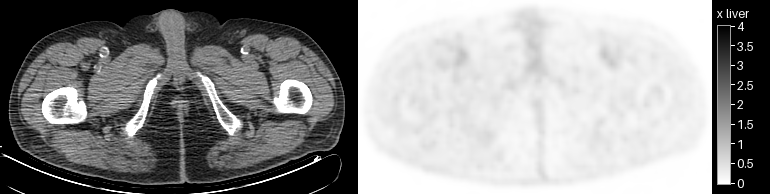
18F-FDG PET/CT, axial slice; left: CT; right: PET, darker meaning more uptake.
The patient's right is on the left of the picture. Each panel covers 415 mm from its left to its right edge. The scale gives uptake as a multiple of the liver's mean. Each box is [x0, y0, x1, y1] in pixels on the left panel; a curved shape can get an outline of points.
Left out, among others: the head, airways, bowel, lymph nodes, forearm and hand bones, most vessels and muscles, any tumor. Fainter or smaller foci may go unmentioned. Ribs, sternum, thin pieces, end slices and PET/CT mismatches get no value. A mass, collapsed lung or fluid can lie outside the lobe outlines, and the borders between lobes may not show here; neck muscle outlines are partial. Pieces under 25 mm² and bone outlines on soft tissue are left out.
The slice passes through the pelvis.
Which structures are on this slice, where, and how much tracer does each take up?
Structures:
Left gluteus maximus: [209, 122, 304, 168]; about 0.3 x liver
Right gluteus maximus: [51, 132, 153, 170]; about 0.3 x liver
Left ischiopubic ramus and ischium: outline 198,74 208,78 221,103 239,121 238,129 232,134 221,125; about 0.2 x liver
Right ischiopubic ramus and ischium: outline 155,78 156,83 144,120 129,136 125,128 140,109 147,85; about 0.3 x liver
Left femur: [274, 79, 312, 113]; about 0.3 x liver
Right femur: [41, 87, 85, 123]; about 0.4 x liver